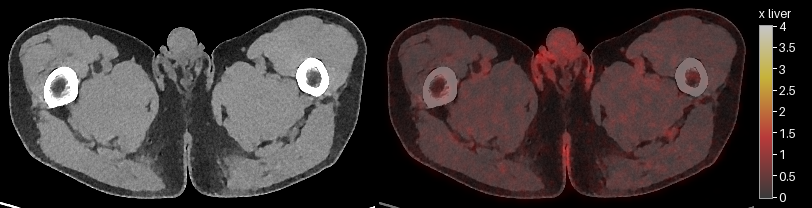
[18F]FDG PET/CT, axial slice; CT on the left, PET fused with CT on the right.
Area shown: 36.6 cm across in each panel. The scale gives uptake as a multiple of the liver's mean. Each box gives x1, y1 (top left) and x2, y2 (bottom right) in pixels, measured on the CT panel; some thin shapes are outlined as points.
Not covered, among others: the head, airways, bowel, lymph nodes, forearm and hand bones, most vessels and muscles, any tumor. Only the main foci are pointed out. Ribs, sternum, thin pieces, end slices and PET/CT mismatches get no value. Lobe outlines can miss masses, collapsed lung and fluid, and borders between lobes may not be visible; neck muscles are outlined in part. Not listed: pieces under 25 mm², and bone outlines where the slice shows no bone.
Level of the upper thighs, below the pelvic bones.
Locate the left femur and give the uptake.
At x1=297 y1=56 x2=329 y2=95; mean uptake 0.3 times the liver's.
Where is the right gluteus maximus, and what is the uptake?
Outline 46,117 55,118 77,142 100,157 147,166 155,174 155,184 150,187 116,184 60,161 46,150 40,139 39,123; mean uptake 0.3 times the liver's.
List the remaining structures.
Right femur: x1=43 y1=64 x2=78 y2=106; mean uptake 0.4 times the liver's
Left gluteus maximus: outline 320,108 332,111 333,127 326,147 318,156 303,167 264,184 247,185 239,181 237,171 243,165 289,145; mean uptake 0.3 times the liver's